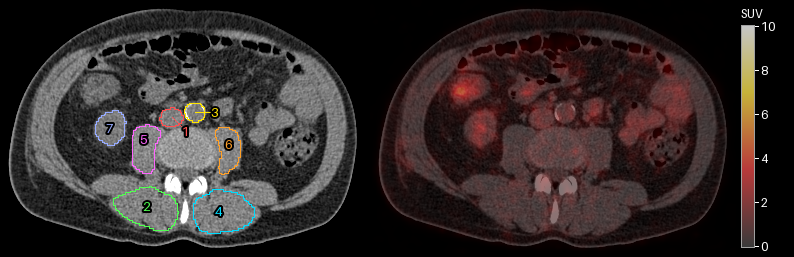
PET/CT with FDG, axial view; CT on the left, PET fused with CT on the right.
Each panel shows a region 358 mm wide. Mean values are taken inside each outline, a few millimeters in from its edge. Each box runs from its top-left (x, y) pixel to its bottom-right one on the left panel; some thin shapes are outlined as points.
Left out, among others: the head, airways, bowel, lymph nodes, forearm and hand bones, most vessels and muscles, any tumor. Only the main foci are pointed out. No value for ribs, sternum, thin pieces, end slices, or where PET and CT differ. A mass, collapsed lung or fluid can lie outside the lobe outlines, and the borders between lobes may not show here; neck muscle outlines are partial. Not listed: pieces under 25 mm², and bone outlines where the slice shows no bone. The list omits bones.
Abdomen.
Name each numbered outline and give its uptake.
1: IVC, mean SUV 1.4
2: right paraspinal muscles, mean SUV 0.6
3: aorta, mean SUV 1.2
4: left paraspinal muscles, mean SUV 0.5
5: right psoas muscle, mean SUV 0.5
6: left psoas muscle, mean SUV 0.6
7: right kidney, mean SUV 1.8
Further areas of uptake in the abdomen or pelvis: (87, 88) to (94, 93); SUV up to 4.5 here.